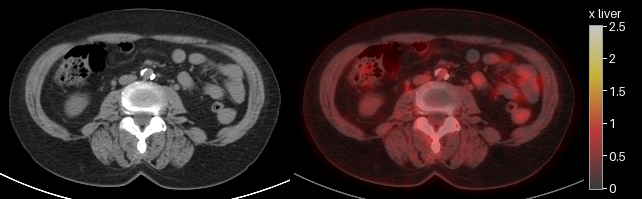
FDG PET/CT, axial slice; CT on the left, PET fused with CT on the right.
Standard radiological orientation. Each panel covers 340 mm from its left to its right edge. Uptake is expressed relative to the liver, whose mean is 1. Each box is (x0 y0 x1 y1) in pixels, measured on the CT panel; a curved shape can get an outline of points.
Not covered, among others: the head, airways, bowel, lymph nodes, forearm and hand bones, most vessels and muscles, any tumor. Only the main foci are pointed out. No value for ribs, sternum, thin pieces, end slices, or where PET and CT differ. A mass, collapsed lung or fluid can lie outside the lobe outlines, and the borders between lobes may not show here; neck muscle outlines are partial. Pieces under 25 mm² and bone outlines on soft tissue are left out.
Abdominal level.
Anatomy and uptake:
- Right kidney: (65 93 88 115)
- Aorta: (140 68 152 77)
- Inferior vena cava: (119 74 136 83)
- Left deep back muscles: (149 128 190 167); mean uptake 0.4 times the liver's
- Right deep back muscles: (92 127 136 164); mean uptake 0.4 times the liver's
- Left psoas: (167 88 183 114)
- Right psoas: (100 91 118 117); mean uptake 0.4 times the liver's
- Vertebrae (parts of two levels): (122 82 145 110) and (133 107 157 113) and (120 117 132 128) and (151 117 165 130) and outline 130,123 135,125 141,134 150,124 158,128 157,131 144,138 145,149 142,152 137,146 138,137 126,128